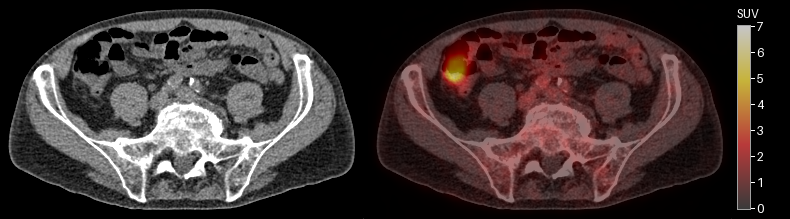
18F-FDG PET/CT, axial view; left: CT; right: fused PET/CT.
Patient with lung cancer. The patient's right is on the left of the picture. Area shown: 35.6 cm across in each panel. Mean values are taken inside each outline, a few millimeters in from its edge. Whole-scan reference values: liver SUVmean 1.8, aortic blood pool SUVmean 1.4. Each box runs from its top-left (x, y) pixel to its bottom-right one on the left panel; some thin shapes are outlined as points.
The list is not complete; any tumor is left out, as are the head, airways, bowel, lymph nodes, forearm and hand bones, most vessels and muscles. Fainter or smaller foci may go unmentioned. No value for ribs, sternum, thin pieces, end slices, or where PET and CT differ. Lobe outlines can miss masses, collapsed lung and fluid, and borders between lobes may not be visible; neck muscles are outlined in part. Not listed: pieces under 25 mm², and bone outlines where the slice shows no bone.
Pelvis.
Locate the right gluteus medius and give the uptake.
Outline (31, 100) (109, 163) (115, 175) (105, 175) (45, 141) (29, 118); SUVmean 0.5.
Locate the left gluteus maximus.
At (253, 174) to (275, 188).
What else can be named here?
Right ilium: outline (45, 63) (53, 66) (56, 96) (68, 118) (89, 137) (115, 142) (120, 152) (136, 160) (144, 169) (144, 201) (131, 198) (110, 160) (43, 104) (34, 72); SUVmean 0.9
Right iliac vein: (150, 92) to (167, 110)
Left deep back muscles: (190, 176) to (219, 199); SUVmean 0.7
Right psoas: (111, 83) to (147, 121); SUVmean 0.6
Right iliac artery: (162, 75) to (181, 91)
Right gluteus maximus: (85, 171) to (118, 190)
Left ilium: outline (296, 52) (307, 55) (310, 60) (313, 96) (309, 110) (262, 152) (241, 195) (226, 201) (226, 171) (236, 164) (251, 140) (258, 143) (273, 139) (287, 127) (299, 108) (299, 79) (293, 59); SUVmean 0.9
Left gluteus medius: outline (319, 85) (327, 86) (332, 95) (332, 116) (327, 127) (287, 161) (257, 175) (257, 168) (268, 152) (310, 116) (316, 105); SUVmean 0.5
Right deep back muscles: (148, 176) to (178, 198); SUVmean 0.6
Vertebra: (168, 105) to (215, 122)
Sacrum: (116, 119) to (250, 181); SUVmean 1.2
Left iliacus: outline (294, 79) (299, 89) (295, 114) (275, 133) (254, 138) (251, 133) (254, 126) (269, 122) (280, 113); SUVmean 0.6
Left common iliac artery: (190, 79) to (204, 93)
Left iliac vein: (176, 86) to (199, 101); SUVmean 1.3, below the liver
Left psoas: (226, 83) to (261, 118); SUVmean 0.6
Right iliacus: outline (73, 117) (81, 119) (94, 131) (115, 129) (116, 134) (113, 138) (100, 138) (83, 130) (74, 121)
There is increased uptake outside the named organs at (78, 61) to (95, 81) (peak SUV 5.8 in this picture).